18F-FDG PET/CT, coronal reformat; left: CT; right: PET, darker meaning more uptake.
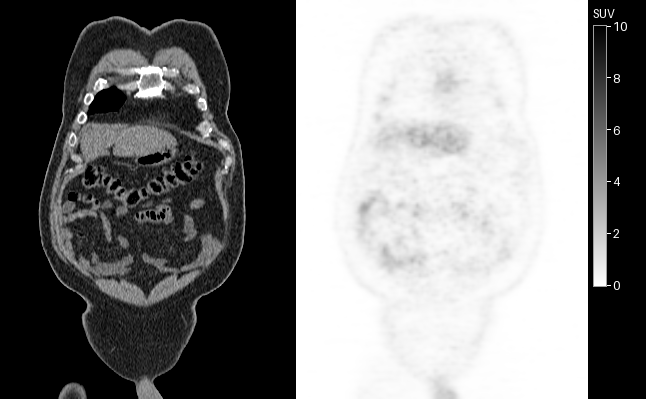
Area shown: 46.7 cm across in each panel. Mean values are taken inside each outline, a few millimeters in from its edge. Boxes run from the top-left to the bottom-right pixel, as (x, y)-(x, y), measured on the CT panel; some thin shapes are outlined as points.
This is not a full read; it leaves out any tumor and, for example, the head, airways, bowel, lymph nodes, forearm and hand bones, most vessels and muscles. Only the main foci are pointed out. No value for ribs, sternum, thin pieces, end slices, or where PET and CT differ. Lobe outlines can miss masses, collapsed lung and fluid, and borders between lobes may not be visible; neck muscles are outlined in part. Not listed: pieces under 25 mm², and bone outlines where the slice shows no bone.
The plane lies in the front part of the trunk.
On this slice:
Liver: (80, 124)-(176, 160); SUVmean about 1.9
Right middle lobe: (87, 86)-(125, 113); SUVmean about 0.3
Stomach: (134, 144)-(176, 166); SUVmean about 0.9
Sternum: (137, 66)-(162, 96)
Right ribs: (94, 79)-(101, 89) and (84, 94)-(92, 104) and (77, 112)-(85, 123) and (69, 133)-(75, 143)
Left ribs: (197, 88)-(199, 93) and (199, 99)-(205, 110)